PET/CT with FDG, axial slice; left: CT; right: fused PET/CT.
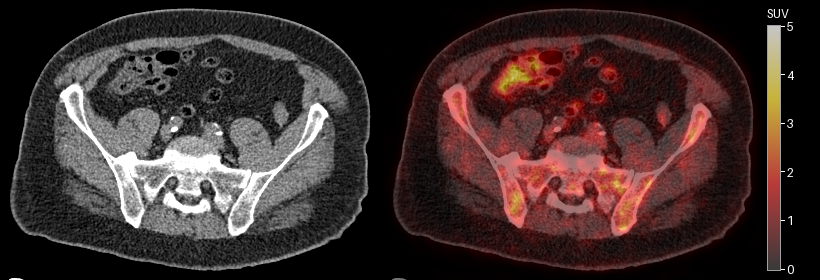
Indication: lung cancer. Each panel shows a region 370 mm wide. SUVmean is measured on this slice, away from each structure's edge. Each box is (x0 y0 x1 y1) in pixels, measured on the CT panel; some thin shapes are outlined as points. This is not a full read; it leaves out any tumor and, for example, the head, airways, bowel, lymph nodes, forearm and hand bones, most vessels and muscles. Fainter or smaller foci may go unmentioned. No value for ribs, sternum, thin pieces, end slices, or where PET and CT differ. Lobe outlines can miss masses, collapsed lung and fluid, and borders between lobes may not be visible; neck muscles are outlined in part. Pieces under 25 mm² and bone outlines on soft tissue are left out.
Pelvis.
Left iliac artery: (208 124 222 135). The right iliac artery is at (168 116 182 130). Left iliac vein at (205 125 225 149). The right iliac vein is at (160 125 171 141). The left deep back muscles are at (189 215 224 237), SUVmean about 0.6. Right deep back muscles, (146 204 179 232), SUVmean about 0.8. Left gluteus maximus (261 201 311 229): SUVmean about 0.6. The right gluteus maximus is at (63 179 116 217), SUVmean about 0.3. The left gluteus medius is at outline 326,127 333,134 331,166 327,175 277,206 261,210 261,198 272,182 311,149, SUVmean about 0.7. Right gluteus medius (54 114 117 197): SUVmean about 0.8. Left iliopsoas (231 111 307 167): SUVmean about 0.6. The right iliopsoas is at (84 104 157 153), SUVmean about 0.7. Left ilium outline 315,102 327,111 321,129 265,185 254,205 253,221 247,229 231,235 229,215 238,196 248,186 252,173 271,170 297,146 308,123 309,108: SUVmean about 2.0. Right ilium, outline 72,84 82,87 83,113 105,149 115,158 130,153 128,172 144,205 137,227 124,218 114,171 100,148 72,120 60,97 61,91, SUVmean about 1.9. Sacrum (128 148 250 212) and (163 193 210 214): SUVmean about 1.6.